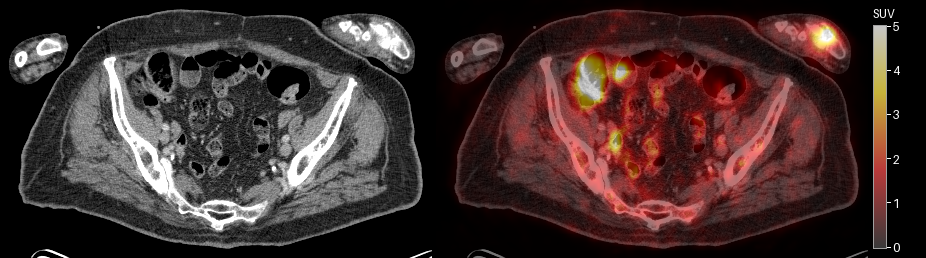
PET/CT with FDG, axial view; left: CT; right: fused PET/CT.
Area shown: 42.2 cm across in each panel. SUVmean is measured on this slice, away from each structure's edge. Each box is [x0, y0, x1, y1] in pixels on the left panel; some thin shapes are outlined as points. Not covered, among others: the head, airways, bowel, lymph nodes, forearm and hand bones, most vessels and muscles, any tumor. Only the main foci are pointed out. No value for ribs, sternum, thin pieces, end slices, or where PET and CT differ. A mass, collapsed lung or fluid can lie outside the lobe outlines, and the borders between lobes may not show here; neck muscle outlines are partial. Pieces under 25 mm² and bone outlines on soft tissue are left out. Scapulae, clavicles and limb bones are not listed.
The slice passes through the pelvis.
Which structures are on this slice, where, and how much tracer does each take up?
Left iliac artery at [282, 135, 289, 142]. Right iliac artery: [162, 123, 169, 130]. Left iliac vein: [279, 143, 290, 156]. The right iliac vein is at [160, 132, 169, 143]. The left gluteus maximus is at [276, 172, 379, 220], SUVmean 0.5. The right gluteus maximus is at outline 73,157 88,158 112,168 146,194 169,204 178,215 178,222 171,224 90,185 69,179 66,166, SUVmean 0.5. The left gluteus medius is at outline 368,104 376,109 381,121 378,147 372,159 358,173 316,182 331,161 356,143 357,123, SUVmean 0.8. Right gluteus medius, outline 86,83 95,84 98,127 135,164 138,174 128,173 105,157 80,153 74,145 71,131 74,111 80,89, SUVmean 0.9. The left gluteus minimus is at outline 351,98 359,98 364,103 352,134 335,156 319,163 320,157 339,134, SUVmean 0.7. Right gluteus minimus outline 103,75 107,81 110,116 128,148 122,147 100,122 99,80: SUVmean 0.8. Left iliopsoas outline 339,84 344,86 344,90 324,127 304,148 297,148 288,136 286,120 291,115 299,115 302,120 312,117: SUVmean 1.0. Right iliopsoas, [122, 89, 161, 142], SUVmean 1.1. The left hip bone is at outline 350,78 356,83 335,139 313,164 309,174 291,187 286,179 291,161 325,128 347,90, SUVmean 1.5. Right hip bone outline 109,57 115,58 113,68 121,89 125,117 133,130 155,149 167,175 169,193 159,193 143,177 133,148 114,122 109,75 103,63: SUVmean 1.5. The sacrum is at outline 162,160 169,161 172,166 176,191 194,208 210,200 232,201 242,208 267,201 264,210 252,222 234,219 225,222 221,230 213,227 204,216 190,211 180,213 179,206 168,196 170,181, SUVmean 1.4.
There is also increased uptake at [141, 61, 164, 100] and [382, 28, 397, 42] (highest among them: peak above SUV 5, the top of the scale), outside the named organs. Uptake is also increased at [179, 65, 190, 78] and [177, 134, 181, 147] (highest among them: peak above SUV 5, the top of the scale).